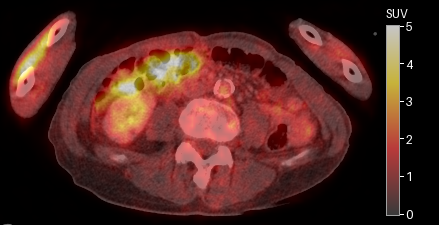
PET/CT with FDG, transverse slice; fused image.
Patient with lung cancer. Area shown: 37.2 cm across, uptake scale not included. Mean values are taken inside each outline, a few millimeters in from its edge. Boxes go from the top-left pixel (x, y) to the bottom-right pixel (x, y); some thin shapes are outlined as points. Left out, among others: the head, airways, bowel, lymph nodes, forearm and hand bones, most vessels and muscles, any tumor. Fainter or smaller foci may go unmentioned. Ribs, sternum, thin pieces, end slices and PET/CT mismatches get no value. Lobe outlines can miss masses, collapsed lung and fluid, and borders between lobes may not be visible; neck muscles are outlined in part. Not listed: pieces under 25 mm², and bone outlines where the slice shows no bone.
Level of the iliac crests.
Right kidney (103, 93) to (156, 142): SUVmean 2.6. Aorta (213, 79) to (234, 96): SUVmean 2.0. The inferior vena cava is at (183, 80) to (203, 95), SUVmean 1.7. The left deep back muscles are at (209, 163) to (271, 204), SUVmean 1.0. Right deep back muscles (133, 156) to (192, 201): SUVmean 0.8. Left psoas (243, 106) to (268, 145): SUVmean 1.2. Right psoas, (146, 102) to (177, 139), SUVmean 0.9. Left ilium at (281, 150) to (309, 165). Right ilium: (110, 153) to (126, 161). The vertebrae (parts of two levels) are at (180, 99) to (239, 139) and (175, 143) to (188, 161) and outline (189, 146) (203, 160) (220, 151) (225, 159) (225, 164) (211, 166) (208, 181) (203, 187) (193, 179) (198, 166) (191, 159) (181, 161) (181, 154) and (220, 146) to (232, 165), SUVmean 1.6.
Increased uptake in or close to the right kidney lies at (117, 81) to (136, 95); peak above SUV 5, the top of the scale.
There is a focus of increased uptake in or next to an elbow, forearm or hand (peak SUV 4.9 in this picture), at (20, 55) to (36, 76).
Further areas of uptake in the abdomen or pelvis: (148, 54) to (196, 82); peak above SUV 5, the top of the scale.